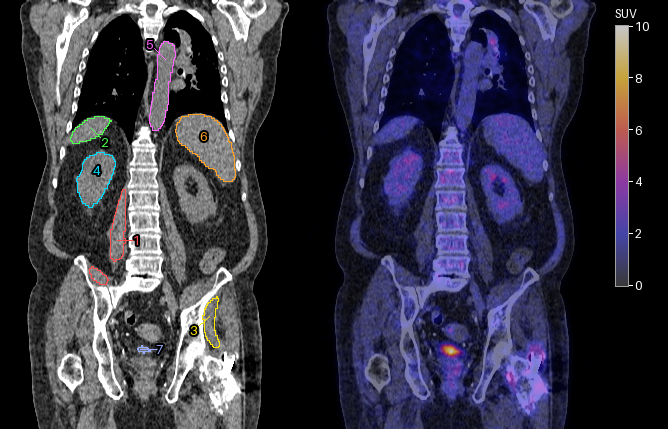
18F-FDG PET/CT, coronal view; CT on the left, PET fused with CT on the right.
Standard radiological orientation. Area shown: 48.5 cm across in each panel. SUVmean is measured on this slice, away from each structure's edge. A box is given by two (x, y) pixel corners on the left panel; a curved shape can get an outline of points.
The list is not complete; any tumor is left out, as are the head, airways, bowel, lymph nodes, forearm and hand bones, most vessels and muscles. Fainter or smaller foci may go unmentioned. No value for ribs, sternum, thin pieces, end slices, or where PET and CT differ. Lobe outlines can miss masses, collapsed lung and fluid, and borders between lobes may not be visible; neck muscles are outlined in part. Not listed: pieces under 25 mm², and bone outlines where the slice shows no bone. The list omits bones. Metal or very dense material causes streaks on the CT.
The plane lies in the back part of the trunk.
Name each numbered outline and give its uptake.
1: right psoas and iliacus, SUVmean 0.9
2: liver, SUVmean 1.9
3: left gluteus minimus, SUVmean 0.8
4: right kidney, SUVmean 2.4
5: aorta, SUVmean 1.6
6: spleen, SUVmean 2.0
7: urinary bladder
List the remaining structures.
Left kidney: (173, 167)-(215, 222); SUVmean 2.2
Left lower lobe: (166, 69)-(226, 128) and (164, 34)-(170, 40); SUVmean 0.7
Right lower lobe: (72, 58)-(145, 141); SUVmean 0.7
Left upper lobe: (164, 11)-(217, 74); SUVmean 0.6
Right upper lobe: (87, 15)-(142, 68); SUVmean 0.6
Left iliac vein: (162, 281)-(176, 312); SUVmean 1.4
Pulmonary artery: (175, 54)-(188, 65); SUVmean 1.7
Right deep back muscles: (128, 0)-(140, 3)
Right gluteus maximus: (49, 324)-(51, 336)
Left gluteus medius: (216, 283)-(237, 346); SUVmean 0.9
Right gluteus medius: (51, 266)-(87, 357); SUVmean 1.0
Right gluteus minimus: (87, 315)-(90, 323)
Left psoas: (160, 189)-(184, 280); SUVmean 1.0
Left iliopsoas: (180, 275)-(215, 308); SUVmean 0.9
Increased uptake in or close to the left kidney lies at (184, 174)-(187, 179); peak SUV 4.3 in this picture.
A focus of increased uptake lies in the chest, left of the midline, next to the left upper lobe, at (182, 39)-(187, 44); peak SUV 4.1 in this picture.